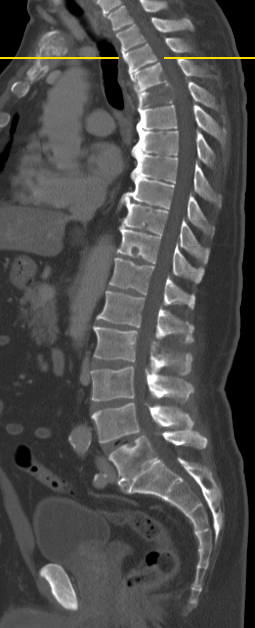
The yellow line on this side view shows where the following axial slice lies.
The slice is at T3.
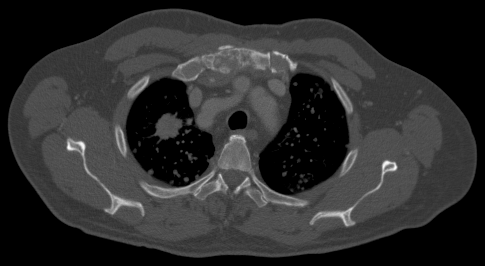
Axial CT, bone window.
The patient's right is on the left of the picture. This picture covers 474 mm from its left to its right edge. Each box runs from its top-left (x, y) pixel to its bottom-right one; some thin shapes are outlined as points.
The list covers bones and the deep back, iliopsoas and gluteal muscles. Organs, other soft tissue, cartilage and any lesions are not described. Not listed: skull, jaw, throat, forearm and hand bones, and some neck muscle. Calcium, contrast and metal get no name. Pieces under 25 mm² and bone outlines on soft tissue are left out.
[{"structure": "T3 vertebra", "location": "(217, 135) to (251, 171)"}, {"structure": "part of T4", "location": "(194, 173) to (227, 199) and outline (245, 178) (250, 181) (252, 189) (259, 190) (265, 205) (257, 205) (256, 201) (246, 194) (244, 188) (236, 194) (234, 192)"}, {"structure": "left 1st rib", "location": "(281, 55) to (295, 69)"}, {"structure": "left 2nd rib", "location": "(332, 78) to (352, 111)"}, {"structure": "left 3rd rib", "location": "(341, 148) to (357, 175)"}, {"structure": "left 4th rib", "location": "outline (252, 169) (255, 177) (270, 190) (309, 203) (295, 206) (269, 201) (253, 182) (250, 176)"}, {"structure": "right 1st rib", "location": "(173, 58) to (197, 80)"}, {"structure": "right 2nd rib", "location": "(128, 75) to (149, 97)"}, {"structure": "right 3rd rib", "location": "(114, 124) to (124, 155)"}, {"structure": "right 4th rib", "location": "outline (214, 167) (215, 174) (194, 194) (158, 197) (148, 194) (139, 184) (139, 181) (143, 181) (164, 189) (181, 188) (204, 177)"}, {"structure": "sternum", "location": "(209, 45) to (271, 72)"}, {"structure": "left scapula", "location": "outline (384, 160) (394, 161) (397, 168) (386, 173) (379, 188) (356, 205) (351, 213) (354, 223) (345, 225) (337, 217) (322, 217) (310, 223) (318, 211) (346, 209) (373, 189) (380, 180)"}, {"structure": "right scapula", "location": "outline (68, 138) (84, 142) (88, 169) (112, 193) (139, 201) (144, 210) (142, 215) (136, 207) (130, 206) (121, 207) (112, 214) (105, 210) (110, 204) (109, 196) (86, 172) (81, 156) (67, 150)"}, {"structure": "left deep back muscles", "location": "(233, 196) to (264, 221)"}, {"structure": "right deep back muscles", "location": "(191, 193) to (224, 221)"}]